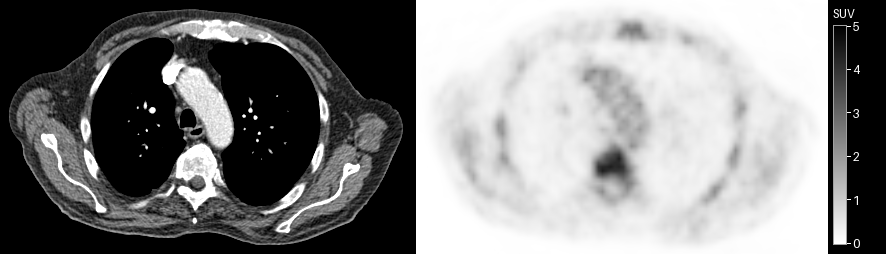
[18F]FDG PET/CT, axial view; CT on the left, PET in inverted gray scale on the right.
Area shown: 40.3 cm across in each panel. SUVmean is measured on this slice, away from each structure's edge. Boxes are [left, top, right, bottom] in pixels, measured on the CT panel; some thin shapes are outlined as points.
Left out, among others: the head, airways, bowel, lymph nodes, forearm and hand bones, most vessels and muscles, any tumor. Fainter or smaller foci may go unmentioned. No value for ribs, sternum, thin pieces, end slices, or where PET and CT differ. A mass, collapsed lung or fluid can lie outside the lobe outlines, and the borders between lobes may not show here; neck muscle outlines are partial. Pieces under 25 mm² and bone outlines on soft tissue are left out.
Chest.
[{"structure": "left lower lobe", "location": "[223, 161, 291, 203]", "uptake": "SUVmean 0.3"}, {"structure": "left upper lobe", "location": "[209, 44, 318, 182]", "uptake": "SUVmean 0.4"}, {"structure": "right upper lobe", "location": "[92, 38, 184, 196]", "uptake": "SUVmean 0.4"}, {"structure": "aorta", "location": "[179, 67, 233, 146]", "uptake": "SUVmean 1.6"}, {"structure": "left deep back muscles", "location": "[200, 200, 231, 220]", "uptake": "SUVmean 0.5"}, {"structure": "right deep back muscles", "location": "[159, 197, 190, 220]", "uptake": "SUVmean 0.6"}, {"structure": "left scapula", "location": "outline 347,163 358,165 358,169 343,180 336,197 300,212 292,220 288,231 278,230 282,223 302,209 334,195 339,188 343,169"}, {"structure": "right scapula", "location": "outline 43,134 52,134 55,137 64,172 71,179 87,187 105,210 98,211 92,195 61,172 55,152 42,141"}, {"structure": "sternum", "location": "[198, 20, 235, 40]"}, {"structure": "vertebrae (parts of two levels)", "location": "[188, 144, 215, 160] and [177, 152, 225, 208]", "uptake": "SUVmean 3.2"}, {"structure": "right ribs", "location": "[91, 64, 108, 94] and [82, 118, 90, 142] and [85, 150, 98, 179] and [159, 184, 173, 196]"}, {"structure": "left ribs", "location": "[263, 35, 288, 51] and [319, 95, 327, 122] and [313, 144, 322, 173] and [214, 171, 222, 184] and outline 300,184 304,186 293,202 271,213 263,213 263,210 275,209 279,206 282,202 280,200"}]